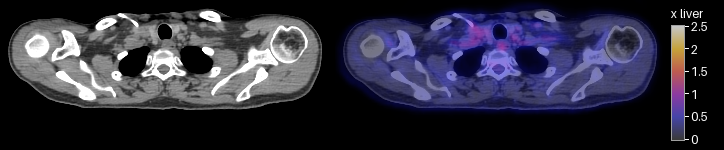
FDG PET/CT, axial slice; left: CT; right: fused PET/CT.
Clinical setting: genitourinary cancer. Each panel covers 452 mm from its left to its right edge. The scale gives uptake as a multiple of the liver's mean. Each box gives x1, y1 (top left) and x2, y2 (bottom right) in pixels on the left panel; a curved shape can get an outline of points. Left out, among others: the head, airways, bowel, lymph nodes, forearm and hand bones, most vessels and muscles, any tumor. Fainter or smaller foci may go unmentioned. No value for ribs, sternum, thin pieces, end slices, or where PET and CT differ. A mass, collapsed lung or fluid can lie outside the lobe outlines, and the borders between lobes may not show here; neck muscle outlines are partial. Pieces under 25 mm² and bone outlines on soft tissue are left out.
The slice passes through the thoracic inlet.
Anatomy and uptake:
- Left upper lobe: x1=182 y1=48 x2=209 y2=72
- Right upper lobe: x1=120 y1=48 x2=147 y2=74
- Left thyroid lobe: x1=170 y1=24 x2=179 y2=34
- Right thyroid lobe: x1=148 y1=24 x2=157 y2=43
- Left deep back muscles: x1=167 y1=77 x2=188 y2=95; mean uptake 0.3 times the liver's
- Right deep back muscles: x1=138 y1=77 x2=161 y2=94; mean uptake 0.3 times the liver's
- Left clavicle: x1=200 y1=11 x2=220 y2=21
- Right clavicle: x1=95 y1=18 x2=116 y2=30
- Left humerus: x1=270 y1=26 x2=306 y2=62; mean uptake 0.1 times the liver's
- Right humerus: x1=25 y1=31 x2=50 y2=59; mean uptake 0.1 times the liver's
- Left scapula: outline 251,48 258,50 268,48 277,60 277,64 269,63 264,66 267,76 252,85 249,89 249,96 244,99 237,100 237,97 254,79 253,70 248,70 229,81 245,79 249,81 233,84 227,81 213,93 212,90 219,81 249,61 248,52; mean uptake 0.3 times the liver's
- Right scapula: outline 80,62 84,62 99,84 107,83 113,88 114,97 104,93 105,91 95,89 94,98 83,98 73,84 56,75 57,72 63,70 83,85 78,74 84,83 85,80 79,71 83,76 83,69 79,67 and x1=50 y1=30 x2=79 y2=61; mean uptake 0.3 times the liver's
- Vertebra: outline 172,56 173,63 179,70 185,72 184,75 172,74 164,80 155,74 142,75 144,71 151,68 154,58 168,59
- Right ribs: x1=118 y1=52 x2=127 y2=59 and x1=147 y1=56 x2=150 y2=64 and x1=112 y1=71 x2=120 y2=80
- Left ribs: x1=202 y1=47 x2=213 y2=54 and x1=176 y1=59 x2=181 y2=64 and x1=209 y1=67 x2=220 y2=76